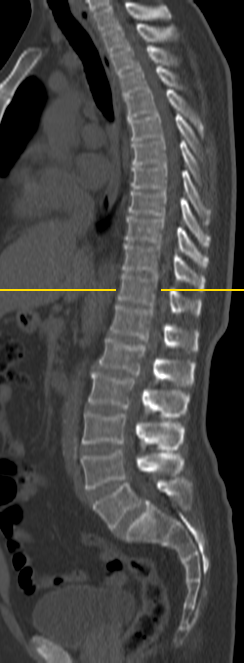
The yellow line on this side view shows where the following axial slice lies.
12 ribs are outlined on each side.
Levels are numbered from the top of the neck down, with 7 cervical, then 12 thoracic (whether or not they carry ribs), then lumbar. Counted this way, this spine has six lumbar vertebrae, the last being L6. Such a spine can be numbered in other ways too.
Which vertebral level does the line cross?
The line runs through the body of T12.
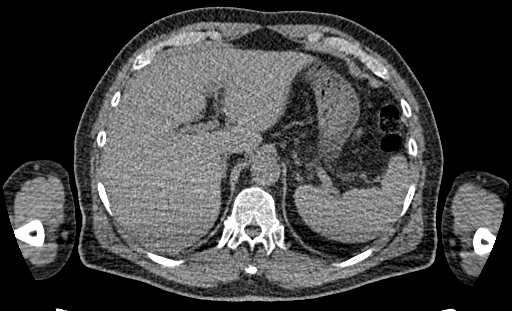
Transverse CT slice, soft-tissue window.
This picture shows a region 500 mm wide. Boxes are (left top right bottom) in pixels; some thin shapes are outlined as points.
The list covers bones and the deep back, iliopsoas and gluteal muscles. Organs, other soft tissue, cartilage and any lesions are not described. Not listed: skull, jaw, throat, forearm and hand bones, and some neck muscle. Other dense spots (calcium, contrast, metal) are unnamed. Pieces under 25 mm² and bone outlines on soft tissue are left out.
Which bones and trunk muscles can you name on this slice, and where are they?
Part of T11: (248 267 256 272). The T12 vertebra is at (228 187 277 254). The left rib 7 is at (377 69 385 77). The left rib 8 is at (401 99 410 115). Left rib 9 at (409 138 416 154). Left rib 10 at (401 186 414 214). Left rib 11: (335 249 371 266). The left rib 12 is at (274 226 283 248). Right rib 7 at (134 56 148 68). Right rib 8 at (112 92 119 105). Right rib 9: (98 130 105 145). The right rib 10 is at (98 183 110 212). Right rib 11 at (147 253 182 265). Right rib 12: (218 222 231 246). Left humerus at (473 228 495 254). The right humerus is at (15 220 43 246). The left paraspinal muscles are at (257 252 325 285). Right paraspinal muscles: (181 249 247 282).